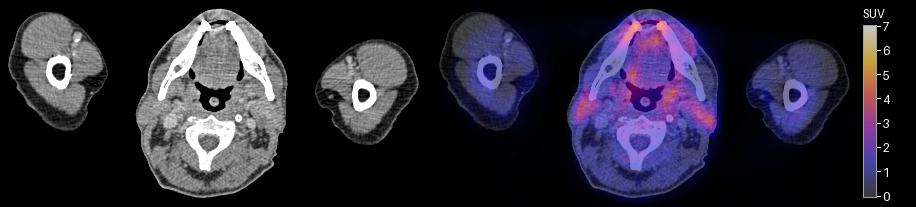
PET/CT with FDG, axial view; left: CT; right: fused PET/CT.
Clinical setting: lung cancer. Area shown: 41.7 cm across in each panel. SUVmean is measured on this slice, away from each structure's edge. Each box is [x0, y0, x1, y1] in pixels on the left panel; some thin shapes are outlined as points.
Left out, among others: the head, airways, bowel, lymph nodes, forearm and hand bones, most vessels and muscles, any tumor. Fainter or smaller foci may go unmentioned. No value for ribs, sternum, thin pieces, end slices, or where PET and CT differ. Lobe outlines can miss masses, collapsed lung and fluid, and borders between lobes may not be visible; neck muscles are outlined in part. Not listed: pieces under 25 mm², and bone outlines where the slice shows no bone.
Level of the upper cervical spine.
| Structure | Location | Uptake |
|---|---|---|
| left humerus | [352, 79, 375, 111] | SUVmean about 1.1 |
| right humerus | [46, 55, 70, 89] | SUVmean about 1.2 |
| cervical vertebra | [186, 116, 235, 170] | SUVmean about 2.0 |
There is a focus of increased uptake at the level of the upper neck, over 4 cm in front of the spine (peak SUV 4.6 in this picture), at [188, 20, 211, 46]. There is a focus of increased uptake at the level of the upper neck, over 4 cm in front of the spine (peak SUV 4.4 in this picture), at [207, 19, 237, 51]. There is a focus of increased uptake at the level of the upper neck, left of the midline, in front of the spine (peak SUV 4.4 in this picture), at [228, 73, 250, 111]. A focus of increased uptake lies at the level of the upper neck, near the midline, in front of the spine, at [192, 66, 209, 103]; peak SUV 4.0 in this picture. A focus of increased uptake lies at the level of the upper neck, far left of the midline, at [261, 103, 283, 126]; peak SUV 3.8 in this picture. There is a focus of increased uptake at the level of the upper neck, far right of the midline (peak SUV 3.7 in this picture), at [145, 94, 164, 118].